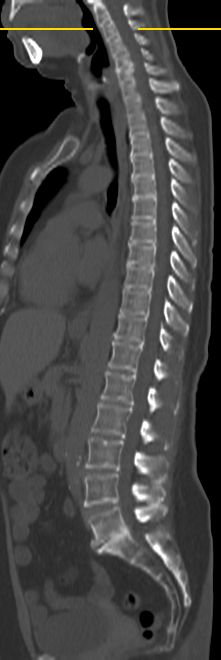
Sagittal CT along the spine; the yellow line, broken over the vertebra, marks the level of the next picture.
The slice is at C3.
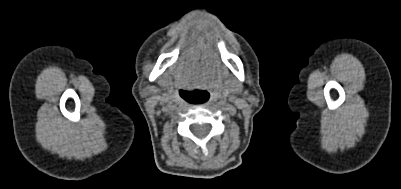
CT, axial slice, soft-tissue window.
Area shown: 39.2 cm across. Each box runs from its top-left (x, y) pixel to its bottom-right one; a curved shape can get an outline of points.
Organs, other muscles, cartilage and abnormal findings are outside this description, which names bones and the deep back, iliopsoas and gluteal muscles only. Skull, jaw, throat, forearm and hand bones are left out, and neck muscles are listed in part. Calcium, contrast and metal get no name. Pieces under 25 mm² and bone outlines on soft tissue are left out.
Labeled structures:
- C3 vertebra: (178, 108) to (223, 152)
- Left humerus: (324, 81) to (344, 109)
- Right humerus: (60, 89) to (80, 121)